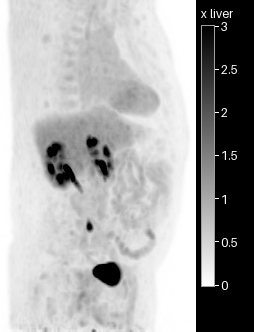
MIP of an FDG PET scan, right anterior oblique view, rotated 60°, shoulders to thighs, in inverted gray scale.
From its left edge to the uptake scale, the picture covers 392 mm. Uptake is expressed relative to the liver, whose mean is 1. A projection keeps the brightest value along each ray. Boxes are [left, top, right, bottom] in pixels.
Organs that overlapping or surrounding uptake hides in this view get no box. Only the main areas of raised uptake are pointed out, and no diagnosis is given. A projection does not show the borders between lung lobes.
Heart [77, 66, 160, 120]: peak uptake 1.3 times the liver's mean. The liver is at [31, 106, 136, 185], projected value about 1.1 x the liver's mean. The left kidney is at [79, 129, 120, 185], peak above 3 times the liver's mean, the top of the scale. Right kidney, [39, 136, 81, 192], peak above 3 times the liver's mean, the top of the scale. Urinary bladder [82, 259, 125, 287]: peak above 3 times the liver's mean, the top of the scale.
Further increased uptake at [85, 221, 93, 230] (peak above 3 times the liver's mean, the top of the scale) lies outside the named organs, though on this projection it may overlap them.